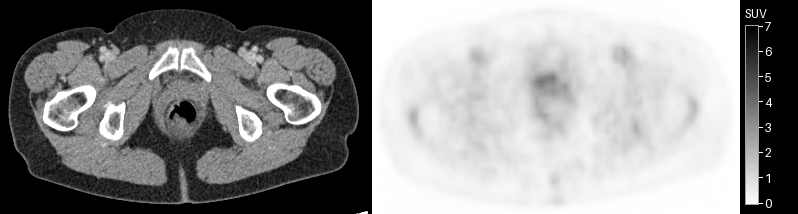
PET/CT with FDG, axial slice; CT on the left, PET in inverted gray scale on the right.
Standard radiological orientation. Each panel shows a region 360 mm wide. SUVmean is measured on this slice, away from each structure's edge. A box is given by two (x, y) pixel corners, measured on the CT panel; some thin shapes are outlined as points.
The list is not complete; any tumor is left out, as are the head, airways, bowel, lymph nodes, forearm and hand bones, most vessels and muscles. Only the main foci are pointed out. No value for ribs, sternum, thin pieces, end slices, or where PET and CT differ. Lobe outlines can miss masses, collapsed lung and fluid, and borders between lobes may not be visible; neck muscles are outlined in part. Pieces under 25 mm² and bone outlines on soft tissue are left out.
The slice passes through the pelvis.
On this slice:
Left gluteus maximus: (200, 129)-(308, 182); SUVmean about 0.7
Right gluteus maximus: (51, 135)-(164, 184); SUVmean about 0.7
Left iliopsoas: (263, 59)-(285, 79); SUVmean about 0.9
Right iliopsoas: (71, 57)-(97, 81); SUVmean about 0.9
Left ischium: (235, 106)-(261, 141); SUVmean about 1.1
Left pubic bone: (181, 46)-(210, 82); SUVmean about 1.4
Right ischium: (100, 103)-(125, 139); SUVmean about 1.1
Right pubic bone: (149, 46)-(177, 79); SUVmean about 1.4
Left femur: (266, 83)-(320, 123); SUVmean about 0.7
Right femur: (43, 85)-(96, 130); SUVmean about 0.8